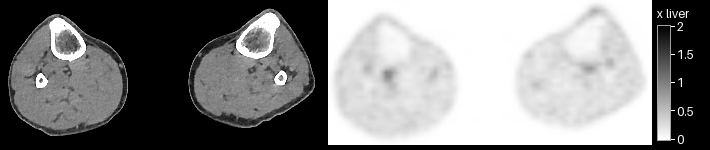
PET/CT with FDG, axial slice; CT on the left, PET in inverted gray scale on the right.
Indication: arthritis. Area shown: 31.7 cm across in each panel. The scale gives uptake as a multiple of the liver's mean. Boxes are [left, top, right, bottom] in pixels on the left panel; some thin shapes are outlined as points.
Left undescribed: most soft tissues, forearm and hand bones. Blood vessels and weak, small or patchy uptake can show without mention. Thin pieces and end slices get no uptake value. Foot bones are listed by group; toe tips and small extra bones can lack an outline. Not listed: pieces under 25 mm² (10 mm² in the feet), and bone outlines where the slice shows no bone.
The slice passes through the lower legs.
Left fibula: [274, 71, 286, 85]. The right fibula is at [36, 74, 46, 88]. Left tibia [236, 12, 278, 59]: mean uptake 0.1 times the liver's. Right tibia, [49, 17, 85, 62], mean uptake 0.1 times the liver's.